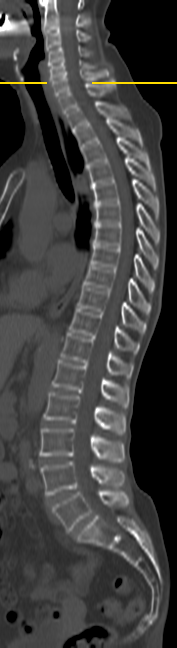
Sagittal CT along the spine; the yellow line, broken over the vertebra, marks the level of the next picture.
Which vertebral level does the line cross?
The slice is at C6.
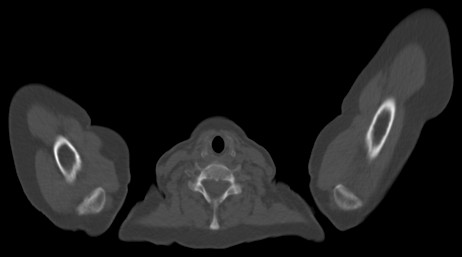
Axial CT, bone window.
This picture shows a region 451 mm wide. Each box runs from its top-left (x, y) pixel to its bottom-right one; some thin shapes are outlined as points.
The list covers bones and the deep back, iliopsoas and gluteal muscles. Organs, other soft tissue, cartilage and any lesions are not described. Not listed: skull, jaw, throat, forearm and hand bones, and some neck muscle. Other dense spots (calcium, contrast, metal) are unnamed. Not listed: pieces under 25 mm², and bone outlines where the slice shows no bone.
[{"structure": "C6", "location": "outline (196, 164) (200, 168) (219, 164) (230, 170) (239, 164) (239, 171) (248, 178) (236, 180) (241, 190) (228, 194) (221, 202) (218, 200) (215, 208) (214, 202) (232, 183) (227, 179) (203, 178) (200, 183) (210, 198) (208, 202) (198, 190) (188, 185) (195, 179) (186, 171) (192, 170)"}, {"structure": "part of C7", "location": "(211, 214) to (219, 229)"}, {"structure": "left humerus", "location": "(364, 96) to (396, 164)"}, {"structure": "right humerus", "location": "(54, 136) to (82, 186)"}, {"structure": "left scapula", "location": "(334, 183) to (361, 210)"}, {"structure": "right scapula", "location": "(77, 187) to (105, 214)"}, {"structure": "left paraspinal muscles (part)", "location": "(221, 202) to (246, 224)"}, {"structure": "right paraspinal muscles (part)", "location": "(183, 199) to (205, 221)"}]